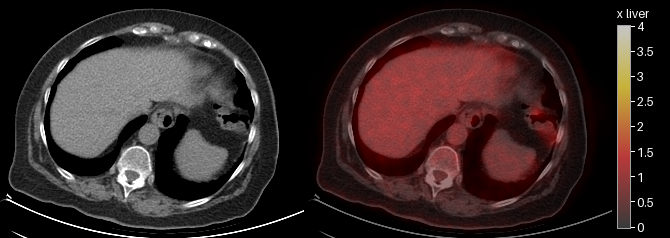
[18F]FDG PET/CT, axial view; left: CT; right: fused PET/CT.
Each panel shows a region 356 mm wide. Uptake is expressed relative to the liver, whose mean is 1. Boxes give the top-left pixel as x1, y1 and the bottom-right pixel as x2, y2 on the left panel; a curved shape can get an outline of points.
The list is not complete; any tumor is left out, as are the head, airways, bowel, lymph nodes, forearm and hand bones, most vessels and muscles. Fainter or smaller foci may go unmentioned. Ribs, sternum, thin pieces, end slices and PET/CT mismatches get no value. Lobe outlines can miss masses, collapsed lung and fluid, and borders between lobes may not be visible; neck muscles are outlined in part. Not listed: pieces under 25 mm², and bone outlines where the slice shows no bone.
Level of the lung bases and upper abdomen.
Structures:
- Liver: x1=50 y1=48 x2=189 y2=155; mean uptake on this slice 1.0 times the whole liver's mean
- Lower lobe of the left lung: outline 179,115 185,116 186,123 169,156 169,168 181,179 190,183 210,183 231,172 241,158 225,182 216,191 205,196 172,197 161,191 156,182 156,151 159,139 164,131 177,123; about 0.3 x liver
- Lower lobe of the right lung: outline 71,60 75,64 55,84 46,112 49,137 56,147 81,160 99,160 115,150 120,134 129,122 145,116 144,123 119,145 112,164 98,174 77,174 64,169 51,155 47,144 44,124 47,102 58,75; about 0.5 x liver
- Middle lobe of the right lung: outline 110,37 121,41 114,46 91,52 77,61 72,60 83,49
- Upper lobe of the left lung: x1=236 y1=71 x2=253 y2=111
- Spleen: x1=177 y1=131 x2=227 y2=178; about 0.7 x liver
- Heart muscle: x1=207 y1=82 x2=221 y2=96
- Right ventricle: x1=192 y1=65 x2=209 y2=77
- Aorta: x1=138 y1=124 x2=159 y2=144; about 0.8 x liver
- IVC: x1=128 y1=103 x2=148 y2=114
- Left paraspinal muscles: x1=130 y1=191 x2=170 y2=214; about 0.4 x liver
- Right paraspinal muscles: x1=78 y1=182 x2=121 y2=199; about 0.4 x liver
- Vertebrae (parts of two levels): x1=117 y1=146 x2=150 y2=183 and x1=117 y1=179 x2=141 y2=196
- Right ribs: x1=81 y1=37 x2=98 y2=47 and x1=57 y1=59 x2=66 y2=72 and x1=45 y1=89 x2=49 y2=103 and x1=40 y1=124 x2=45 y2=144 and x1=58 y1=168 x2=73 y2=179
- Left ribs: x1=235 y1=61 x2=246 y2=75 and x1=251 y1=91 x2=257 y2=105 and x1=249 y1=128 x2=254 y2=142 and x1=229 y1=163 x2=243 y2=180 and x1=184 y1=198 x2=209 y2=207